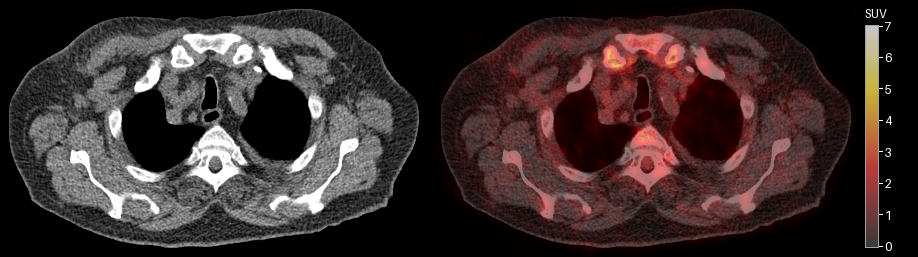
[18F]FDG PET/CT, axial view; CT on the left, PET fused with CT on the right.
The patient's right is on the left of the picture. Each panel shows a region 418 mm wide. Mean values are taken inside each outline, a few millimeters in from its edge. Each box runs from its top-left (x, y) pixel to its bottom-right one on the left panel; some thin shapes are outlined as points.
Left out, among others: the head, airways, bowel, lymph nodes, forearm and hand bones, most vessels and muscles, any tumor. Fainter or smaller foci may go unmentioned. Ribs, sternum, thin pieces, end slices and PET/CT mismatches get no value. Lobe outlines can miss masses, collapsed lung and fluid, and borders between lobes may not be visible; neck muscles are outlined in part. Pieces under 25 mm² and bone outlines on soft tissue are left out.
Lower neck and top of the chest.
| Structure | Location | Uptake |
|---|---|---|
| left upper lobe | (243, 76) to (310, 160) | SUVmean about 0.6 |
| right upper lobe | (123, 92) to (202, 171) | SUVmean about 0.5 |
| left deep back muscles | (221, 178) to (253, 205) | SUVmean about 0.7 |
| right deep back muscles | (175, 178) to (211, 208) | SUVmean about 0.6 |
| left clavicle | (233, 44) to (252, 63) | SUVmean about 2.8 |
| right clavicle | (170, 45) to (193, 67) | SUVmean about 3.1 |
| left scapula | outline (348, 139) (355, 139) (357, 146) (343, 157) (340, 170) (323, 190) (319, 210) (312, 212) (304, 205) (289, 201) (280, 203) (275, 209) (271, 206) (281, 195) (296, 199) (319, 188) (337, 168) (340, 146) | SUVmean about 1.2 |
| right scapula | outline (72, 151) (87, 154) (93, 178) (107, 190) (118, 196) (123, 188) (144, 194) (154, 202) (156, 212) (150, 209) (147, 201) (130, 196) (123, 200) (120, 216) (112, 216) (110, 198) (91, 181) (83, 164) (70, 161) | SUVmean about 1.5 |
| sternum | (182, 33) to (240, 53) | - |
| vertebrae (parts of two levels) | (198, 125) to (234, 148) and outline (210, 150) (228, 153) (229, 160) (239, 167) (242, 174) (230, 175) (216, 189) (200, 175) (187, 177) (186, 173) (200, 163) (201, 153) | SUVmean about 2.3 |
| right ribs | (135, 64) to (159, 92) and (109, 112) to (120, 137) and (190, 148) to (198, 162) and (127, 167) to (160, 181) | - |
| left ribs | (257, 43) to (291, 78) and (309, 99) to (320, 118) and (289, 145) to (314, 172) and (232, 147) to (244, 163) | - |